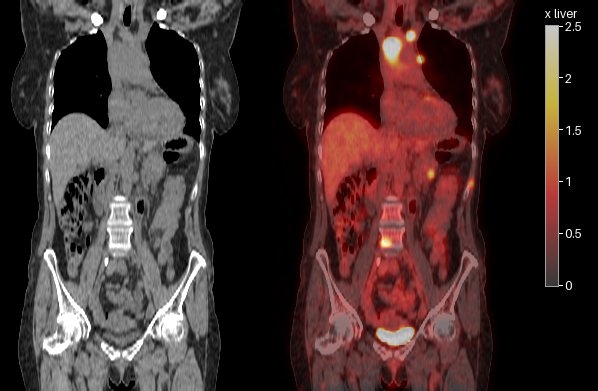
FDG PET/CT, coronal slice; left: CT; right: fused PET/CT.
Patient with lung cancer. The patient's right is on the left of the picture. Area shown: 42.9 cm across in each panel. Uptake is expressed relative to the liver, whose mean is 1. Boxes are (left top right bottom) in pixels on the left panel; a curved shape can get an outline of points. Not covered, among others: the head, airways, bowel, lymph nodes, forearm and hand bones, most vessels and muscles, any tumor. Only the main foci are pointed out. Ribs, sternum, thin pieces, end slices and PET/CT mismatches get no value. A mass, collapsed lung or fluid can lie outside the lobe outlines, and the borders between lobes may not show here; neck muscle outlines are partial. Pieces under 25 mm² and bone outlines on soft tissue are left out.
The plane lies in the front part of the trunk.
On this slice:
- Urinary bladder: (104 332 139 343); peak above 2.5 times the liver's mean, the top of the scale
- Gallbladder: (75 166 85 174)
- Liver: (51 113 126 205) and (144 141 154 149); mean uptake on this slice 1.0 times the whole liver's mean
- Left lower lobe: (184 122 200 140)
- Right lower lobe: outline 59,94 66,94 67,97 77,97 87,106 92,106 94,112 90,112 89,108 83,108 82,105 75,105 74,108 65,108 64,112 60,112 60,118 53,124 54,97 58,97
- Right middle lobe: (54 78 110 121); mean uptake 0.2 times the liver's
- Left upper lobe: (146 25 200 121); mean uptake 0.2 times the liver's
- Right upper lobe: (54 31 107 80); mean uptake 0.2 times the liver's
- Pancreas: (141 163 153 180); mean uptake 0.7 times the liver's
- Stomach: (161 135 192 152) and (150 156 153 168); mean uptake 0.5 times the liver's
- Left thyroid lobe: (132 6 135 21)
- Right thyroid lobe: (119 3 123 21)
- Myocardium: outline 149,97 167,97 168,100 173,100 174,103 178,103 180,106 184,116 184,124 174,137 153,134 153,131 147,130 140,121 139,113 143,113 147,121 151,122 158,131 176,131 179,127 180,116 177,109 170,102 151,102
- Right atrium: (108 91 137 124); mean uptake 0.7 times the liver's
- Left ventricle: (138 100 179 130); mean uptake 0.7 times the liver's
- Right ventricle: (128 116 151 134)
- Aorta: (121 153 133 193) and (121 53 143 71) and (130 91 140 99); mean uptake 0.7 times the liver's
- Left iliac artery: (130 250 137 262) and (144 282 150 299)
- Right iliac artery: outline 106,256 106,265 104,266 102,274 100,275 98,287 95,287 95,282 98,272 100,271 101,263 104,262
- Left external iliac or femoral vein: (146 303 154 318)
- Left iliac vein: (123 250 131 259)
- Right external iliac vein: (89 288 96 309)
- Right iliac vein: (103 247 107 259)
- Inferior vena cava: (106 160 116 190) and (108 125 124 140); mean uptake 0.7 times the liver's
- Pulmonary artery: (129 69 150 83); mean uptake 0.7 times the liver's
- Left gluteus medius: (196 269 205 324); mean uptake 0.2 times the liver's
- Right gluteus medius: (34 263 49 337); mean uptake 0.3 times the liver's
- Left gluteus minimus: (185 285 196 327); mean uptake 0.2 times the liver's
- Right gluteus minimus: (45 282 58 331)
- Left iliopsoas: outline 138,228 140,240 145,244 146,249 151,253 152,259 156,263 159,281 163,288 168,288 174,282 178,282 184,272 183,281 170,299 164,303 162,309 156,309 145,281 137,240 and (169 338 186 365); mean uptake 0.3 times the liver's
- Right iliopsoas: outline 100,225 102,225 102,243 100,244 99,262 91,290 88,291 84,306 81,309 64,287 63,282 72,282 73,285 77,285 81,281 81,272 86,253 89,252 90,247 96,240 and (63 353 72 365); mean uptake 0.3 times the liver's
- Left hip bone: outline 193,250 202,256 205,265 201,265 197,269 192,281 189,282 181,303 182,318 169,318 162,328 161,337 151,337 150,334 146,334 132,359 124,359 122,356 123,350 128,350 136,341 140,341 144,337 147,328 159,310 166,306 166,303 174,296 184,281; mean uptake 0.4 times the liver's
- Right ilium and acetabulum: outline 49,247 55,256 55,265 61,284 71,299 74,300 76,306 80,307 85,318 88,319 91,328 89,337 82,337 81,328 74,324 73,321 57,321 59,300 56,282 48,263 43,259 43,253; mean uptake 0.4 times the liver's
- Right pubic bone: (101 341 119 359); mean uptake 0.5 times the liver's
- Left clavicle: (157 9 165 18)
- Right clavicle: (92 13 101 27)
- Left femur: (162 319 183 340); mean uptake 0.1 times the liver's
- Right femur: (43 319 80 356); mean uptake 0.2 times the liver's
- Vertebrae (parts of three levels): (113 197 124 202) and (108 206 131 224) and (108 228 132 246); mean uptake 0.8 times the liver's away from the focus
- Right ribs: (90 28 96 33) and (70 38 74 43) and (55 53 59 58) and (50 69 53 77) and (49 88 52 96) and (49 103 52 115) and (47 122 50 134) and (46 144 49 159) and (46 169 49 180)
- Left ribs: (160 25 167 30) and (179 34 184 37) and (195 44 198 52) and (199 63 203 71) and (199 78 203 90) and (200 97 203 108) and (200 119 203 130) and (199 144 203 159) and (194 185 196 193)
Focal uptake in the chest, near the midline, next to the aorta, at (111 38 129 62): peak above 2.5 times the liver's mean, the top of the scale. A focus of increased uptake lies in the chest, left of the midline, at (134 31 143 40); peak above 2.5 times the liver's mean, the top of the scale. There is a focus of increased uptake in the chest, left of the midline, next to the left upper lobe and the aorta (peak above 2.5 times the liver's mean, the top of the scale), at (145 56 151 62). There is a focus of increased uptake in the spine (peak above 2.5 times the liver's mean, the top of the scale), at (110 241 116 243).